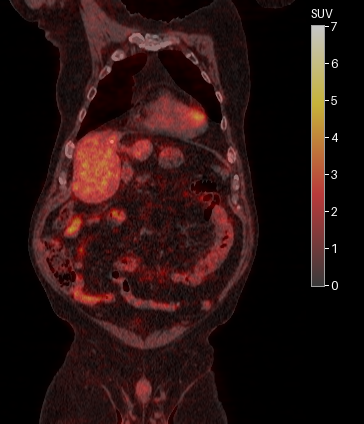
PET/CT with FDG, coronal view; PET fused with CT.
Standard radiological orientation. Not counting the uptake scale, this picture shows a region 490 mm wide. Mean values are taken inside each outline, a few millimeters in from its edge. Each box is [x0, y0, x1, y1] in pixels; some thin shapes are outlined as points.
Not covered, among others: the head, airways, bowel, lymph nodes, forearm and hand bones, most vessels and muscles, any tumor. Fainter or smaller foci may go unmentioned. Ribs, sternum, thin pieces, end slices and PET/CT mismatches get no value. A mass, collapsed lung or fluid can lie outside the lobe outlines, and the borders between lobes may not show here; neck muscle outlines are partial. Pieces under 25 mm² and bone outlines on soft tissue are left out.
The plane lies in the front part of the trunk.
Structures:
Liver: [72, 131, 124, 203] and [128, 139, 152, 160]; SUVmean 2.7
Right middle lobe: [78, 79, 130, 136]; SUVmean 0.4
Left upper lobe: outline 169,51 182,54 198,69 201,78 211,86 219,105 219,121 211,119 202,103 173,80 170,71 159,57 159,54 168,53; SUVmean 0.3
Right upper lobe: [105, 54, 144, 83]; SUVmean 0.4
Pancreas: [137, 173, 149, 185]
Stomach: [158, 146, 183, 168]; SUVmean 1.3
Myocardium: [182, 109, 207, 134]; SUVmean 2.5
Right ventricle: [142, 88, 193, 138]; SUVmean 1.3
Sternum: [143, 34, 161, 50]
Right ribs: [87, 88, 94, 98] and [79, 109, 85, 121] and [65, 141, 73, 153]
Left ribs: [191, 53, 197, 63] and [202, 71, 209, 82] and [216, 92, 221, 102] and [220, 118, 225, 128] and [227, 146, 235, 160] and [235, 174, 237, 179]